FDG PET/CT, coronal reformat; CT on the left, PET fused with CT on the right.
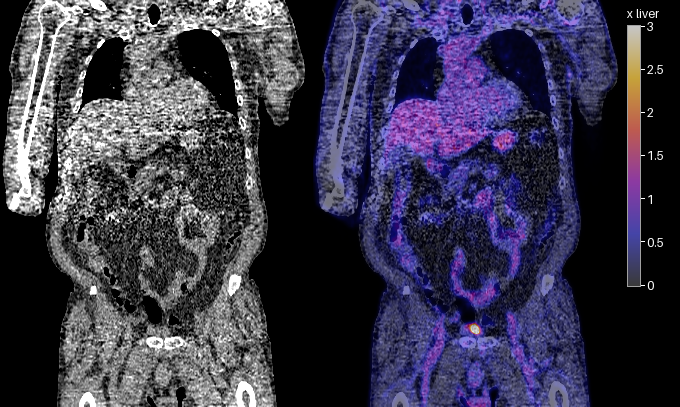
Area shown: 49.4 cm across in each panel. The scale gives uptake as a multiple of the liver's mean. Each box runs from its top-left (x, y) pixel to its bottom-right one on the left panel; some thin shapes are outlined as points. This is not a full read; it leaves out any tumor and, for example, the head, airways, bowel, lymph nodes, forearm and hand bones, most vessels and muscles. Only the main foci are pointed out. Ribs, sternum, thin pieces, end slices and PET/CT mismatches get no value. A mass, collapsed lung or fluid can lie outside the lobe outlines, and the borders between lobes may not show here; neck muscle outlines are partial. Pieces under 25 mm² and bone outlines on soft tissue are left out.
The plane lies in the middle of the trunk.
| Structure | Location | Uptake |
|---|---|---|
| urinary bladder | (147, 326) to (168, 336) | peak above 3 times the liver's mean, the top of the scale |
| gallbladder | (79, 152) to (104, 173) | mean uptake 0.4 times the liver's |
| liver | (71, 101) to (178, 175) | here 1.0 times the whole liver's mean |
| left lower lobe | (224, 110) to (235, 118) | - |
| right middle lobe | (81, 78) to (120, 104) | mean uptake 0.3 times the liver's |
| left upper lobe | (178, 31) to (235, 110) | mean uptake 0.2 times the liver's |
| right upper lobe | (84, 40) to (125, 81) | mean uptake 0.2 times the liver's |
| pancreas | (128, 165) to (154, 198) and (169, 165) to (184, 181) | mean uptake 0.6 times the liver's |
| stomach | (179, 132) to (201, 153) | mean uptake 1.2 times the liver's |
| left thyroid lobe | (160, 13) to (165, 22) | - |
| right thyroid lobe | (139, 3) to (147, 21) | - |
| myocardium | outline (177, 78) (194, 78) (203, 83) (206, 88) (208, 94) (206, 113) (195, 122) (176, 122) (160, 103) (162, 101) (168, 102) (176, 113) (184, 117) (192, 117) (200, 112) (204, 98) (201, 89) (193, 82) (182, 82) (171, 90) (166, 87) (168, 83) (175, 81) | mean uptake 0.5 times the liver's |
| right atrium | (123, 83) to (155, 122) | mean uptake 0.9 times the liver's |
| left ventricle | (162, 83) to (203, 116) | mean uptake 0.8 times the liver's |
| right ventricle | (147, 102) to (175, 125) | mean uptake 0.9 times the liver's |
| aorta | (129, 44) to (160, 99) | mean uptake 0.9 times the liver's |
| left external iliac or femoral artery | (194, 310) to (203, 321) | - |
| right external iliac or femoral artery | (122, 316) to (129, 330) | - |
| left external iliac or femoral vein | (194, 319) to (206, 347) | - |
| right external iliac or femoral vein | (120, 326) to (131, 353) | - |
| portal and splenic vein | (149, 170) to (165, 178) | - |
| pulmonary artery | (153, 61) to (167, 78) | mean uptake 0.9 times the liver's |
| left gluteus medius | (247, 303) to (251, 308) | - |
| left iliopsoas | (205, 281) to (232, 364) | mean uptake 0.3 times the liver's |
| right iliopsoas | (96, 297) to (122, 361) | mean uptake 0.3 times the liver's |
| left pubic bone | (164, 337) to (182, 350) | mean uptake 0.6 times the liver's |
| left ilium | (229, 275) to (240, 295) | mean uptake 0.2 times the liver's |
| right pubic bone near the pubic tubercle | (146, 337) to (161, 347) | mean uptake 0.7 times the liver's |
| right ilium | (90, 285) to (95, 293) | - |
| left clavicle | (208, 0) to (220, 5) | - |
| right clavicle | (91, 0) to (104, 11) | mean uptake 0.3 times the liver's |
| left femur | (236, 381) to (254, 406) | mean uptake 0.2 times the liver's |
| right femur | (79, 391) to (95, 406) | mean uptake 0.2 times the liver's |
| left humerus | (243, 0) to (270, 25) | mean uptake 0.2 times the liver's |
| right humerus | outline (48, 0) (59, 1) (70, 17) (58, 29) (54, 38) (51, 58) (43, 83) (27, 155) (26, 172) (30, 192) (28, 197) (19, 197) (21, 182) (17, 159) (18, 135) (40, 40) (38, 12) (42, 4) | mean uptake 0.2 times the liver's |
| left scapula | (227, 0) to (234, 6) | - |
| right scapula | (71, 4) to (81, 15) | - |
| right ribs | (118, 29) to (128, 40) and (98, 40) to (103, 46) and (86, 57) to (90, 63) and (80, 70) to (84, 78) and (77, 88) to (81, 97) and (73, 102) to (79, 112) and (68, 126) to (73, 137) and (67, 158) to (70, 169) and (65, 187) to (67, 194) | - |
| left ribs | (184, 25) to (196, 30) and (212, 29) to (218, 36) and (226, 44) to (231, 52) and (231, 61) to (234, 68) and (234, 81) to (239, 88) and (237, 95) to (241, 104) and (240, 117) to (244, 128) and (245, 148) to (249, 157) and (246, 177) to (251, 188) | - |
Increased uptake in or close to the urinary bladder lies at (157, 324) to (165, 333); peak above 3 times the liver's mean, the top of the scale.